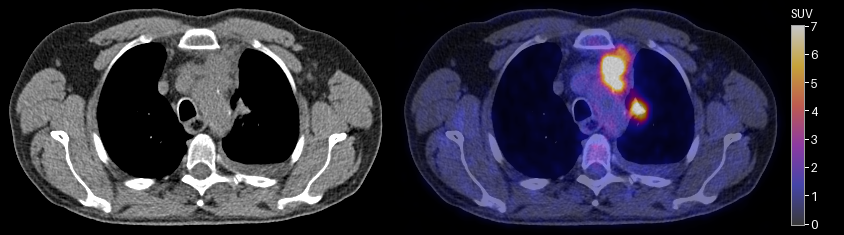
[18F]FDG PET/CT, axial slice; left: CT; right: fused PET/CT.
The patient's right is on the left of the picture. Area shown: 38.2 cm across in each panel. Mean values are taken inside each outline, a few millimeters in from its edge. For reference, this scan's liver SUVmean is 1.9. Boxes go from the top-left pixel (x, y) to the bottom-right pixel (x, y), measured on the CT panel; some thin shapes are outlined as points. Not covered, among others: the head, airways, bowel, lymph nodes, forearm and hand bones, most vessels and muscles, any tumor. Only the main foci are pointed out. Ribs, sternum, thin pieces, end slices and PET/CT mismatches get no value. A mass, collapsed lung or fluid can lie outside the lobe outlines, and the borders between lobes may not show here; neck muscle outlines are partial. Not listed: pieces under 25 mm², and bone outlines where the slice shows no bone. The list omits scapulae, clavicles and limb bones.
Chest.
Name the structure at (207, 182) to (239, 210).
Left paraspinal muscles, mean SUV 0.9.
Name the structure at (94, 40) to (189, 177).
Upper lobe of the right lung, mean SUV 0.5, well below the liver.
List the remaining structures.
Aorta: (207, 103) to (230, 135); mean SUV 1.6, below the liver
Sternum: (180, 29) to (217, 49)
Vertebrae (parts of two levels): outline (196, 138) (210, 140) (215, 152) (215, 173) (235, 178) (235, 185) (216, 180) (200, 193) (182, 180) (185, 175) (204, 180) (213, 173) (201, 160) (187, 167) (188, 149) and (197, 200) to (203, 205); mean SUV 1.8
Upper lobe of the left lung: (223, 49) to (297, 172); mean SUV 0.6 outside the focus, well below the liver
Left ribs: (251, 40) to (295, 90) and (293, 137) to (303, 162) and (236, 174) to (273, 187)
Right paraspinal muscles: (165, 186) to (197, 210); mean SUV 0.9
Right ribs: (107, 37) to (149, 73) and (94, 134) to (106, 162) and (125, 178) to (153, 188)
There is a focus of increased uptake in the chest, left of the midline (peak above the display maximum of SUV 7), at (203, 45) to (237, 96). There is a focus of increased uptake at the edge of the upper lobe of the left lung (peak above the display maximum of SUV 7), at (232, 91) to (253, 123).